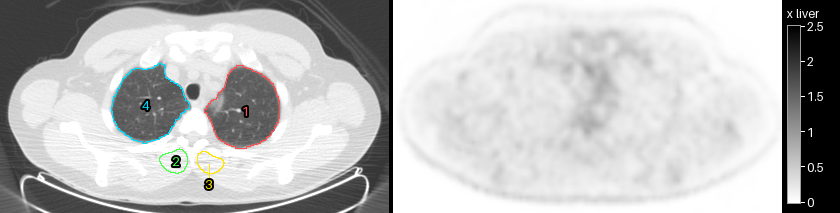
FDG PET/CT, transverse slice (lung window); CT on the left, PET in inverted gray scale on the right.
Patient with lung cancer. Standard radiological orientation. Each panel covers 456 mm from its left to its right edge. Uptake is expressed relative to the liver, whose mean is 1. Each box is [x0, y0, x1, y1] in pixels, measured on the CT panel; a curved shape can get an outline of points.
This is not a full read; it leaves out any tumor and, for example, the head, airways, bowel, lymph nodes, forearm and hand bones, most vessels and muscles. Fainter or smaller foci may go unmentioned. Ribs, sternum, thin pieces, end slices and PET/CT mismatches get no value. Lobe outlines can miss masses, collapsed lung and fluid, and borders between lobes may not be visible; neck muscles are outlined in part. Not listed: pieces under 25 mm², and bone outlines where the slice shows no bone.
Chest.
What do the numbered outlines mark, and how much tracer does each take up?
1: left upper lobe, mean uptake 0.2 times the liver's
2: right deep back muscles, mean uptake 0.3 times the liver's
3: left deep back muscles, mean uptake 0.3 times the liver's
4: right upper lobe, mean uptake 0.3 times the liver's
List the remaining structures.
Left clavicle: [214, 45, 230, 61]
Right clavicle: [170, 46, 184, 61]
Left scapula: outline 317,124 330,126 331,130 327,134 316,136 307,148 293,158 290,164 291,178 287,182 280,182 279,175 272,166 264,167 249,177 253,167 261,161 277,155 283,157 302,147
Right scapula: outline 68,122 79,125 89,145 105,153 122,153 134,159 144,173 132,164 112,159 108,164 106,183 99,184 96,180 99,167 96,157 76,134 61,130 61,123
Sternum: [170, 31, 228, 52]
Vertebrae (parts of two levels): [180, 109, 206, 133] and [177, 137, 186, 143] and [195, 139, 206, 145] and [186, 143, 206, 165] and [161, 143, 176, 152] and [210, 149, 220, 156]; mean uptake 0.7 times the liver's
Right ribs: [141, 56, 156, 67] and [110, 71, 121, 90] and [103, 110, 111, 129] and outline 169,135 172,135 172,137 156,150 130,152 125,149 126,147 147,145
Left ribs: [241, 53, 261, 70] and [276, 83, 286, 101] and [272, 120, 286, 140] and [222, 148, 256, 157]